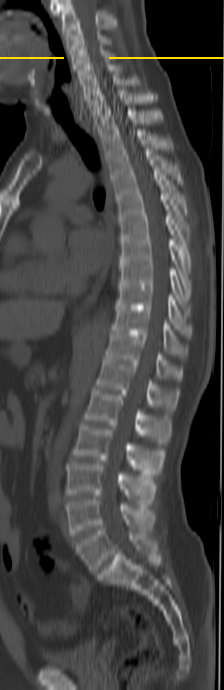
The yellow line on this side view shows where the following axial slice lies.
Level: C4.
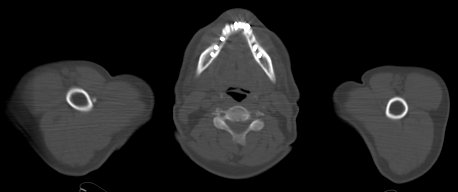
Transverse CT slice, bone window.
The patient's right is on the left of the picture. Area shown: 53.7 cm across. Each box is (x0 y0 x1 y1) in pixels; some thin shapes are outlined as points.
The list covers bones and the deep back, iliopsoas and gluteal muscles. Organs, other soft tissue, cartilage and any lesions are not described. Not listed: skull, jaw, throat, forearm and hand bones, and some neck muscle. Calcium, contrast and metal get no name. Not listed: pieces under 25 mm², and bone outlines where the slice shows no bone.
The C4 vertebra is at outline 233,106 241,106 249,111 249,117 245,120 223,120 234,133 242,134 249,127 262,123 260,129 250,129 244,135 244,144 233,145 233,136 227,130 214,125 213,112 216,109 225,111 and (256 111 262 115). Part of C5: (250 120 261 126). The left humerus is at (386 96 407 120). Right humerus: (66 87 92 112).